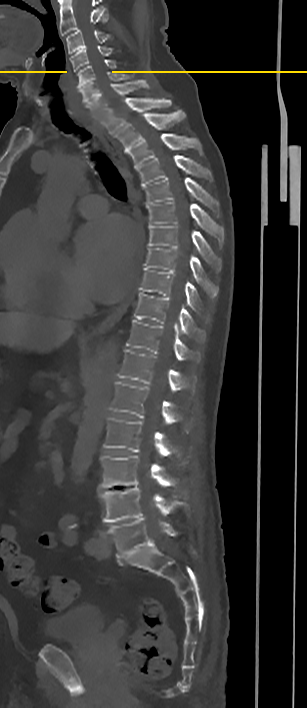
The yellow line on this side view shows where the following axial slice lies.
The line crosses the C5 vertebral body.
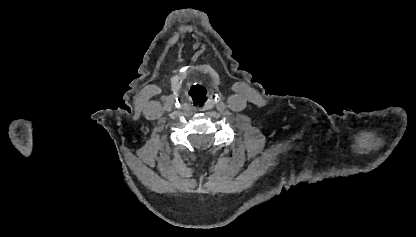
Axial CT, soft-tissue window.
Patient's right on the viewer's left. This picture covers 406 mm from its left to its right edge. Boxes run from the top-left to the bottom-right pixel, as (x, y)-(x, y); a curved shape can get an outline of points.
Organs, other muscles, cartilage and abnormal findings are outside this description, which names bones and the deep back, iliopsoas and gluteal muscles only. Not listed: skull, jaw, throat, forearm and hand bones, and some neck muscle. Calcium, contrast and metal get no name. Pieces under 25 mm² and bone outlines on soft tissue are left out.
[{"structure": "C5 vertebra", "location": "outline (182, 116) (188, 122) (194, 119) (210, 119) (211, 122) (225, 119) (224, 123) (228, 126) (222, 127) (217, 123) (213, 132) (188, 133) (185, 138) (193, 148) (191, 150) (171, 140) (172, 127) (186, 126) (180, 121) and (214, 131)-(233, 144)"}, {"structure": "part of C6", "location": "(215, 127)-(233, 135)"}, {"structure": "left deep back muscles (part)", "location": "(217, 164)-(227, 173)"}]